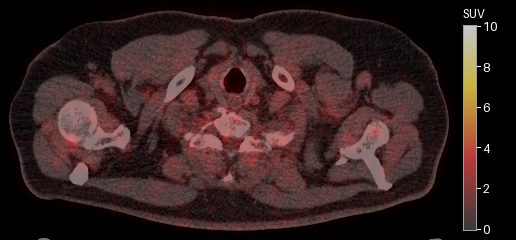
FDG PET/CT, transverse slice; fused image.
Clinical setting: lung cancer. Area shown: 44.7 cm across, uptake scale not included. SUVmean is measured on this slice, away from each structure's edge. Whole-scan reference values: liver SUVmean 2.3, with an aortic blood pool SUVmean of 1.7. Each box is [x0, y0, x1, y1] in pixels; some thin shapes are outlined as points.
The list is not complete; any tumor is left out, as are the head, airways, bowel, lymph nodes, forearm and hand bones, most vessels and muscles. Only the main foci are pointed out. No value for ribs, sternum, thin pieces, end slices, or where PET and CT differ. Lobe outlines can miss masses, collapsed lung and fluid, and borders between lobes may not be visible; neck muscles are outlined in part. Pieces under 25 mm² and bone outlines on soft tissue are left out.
Lower neck and top of the chest.
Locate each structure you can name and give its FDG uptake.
On this slice:
Left thyroid lobe: [246, 78, 257, 101]
Right thyroid lobe: [209, 75, 222, 99]
Left deep back muscles: [237, 153, 268, 183]; SUVmean 1.3
Right deep back muscles: [192, 150, 223, 179]; SUVmean 1.3
Left clavicle: [272, 65, 293, 90]; SUVmean 1.6
Right clavicle: [164, 66, 194, 102]; SUVmean 0.8
Right humerus: [57, 100, 98, 143]; SUVmean 1.0
Left scapula: outline 375,120 388,130 387,141 374,151 390,183 386,189 378,187 363,160 336,163 341,156 340,150 356,143; SUVmean 1.0
Right scapula: [80, 125, 128, 149] and [70, 162, 87, 184]; SUVmean 1.0
Vertebrae (parts of two levels): [201, 110, 249, 136] and [190, 135, 220, 148] and [240, 137, 271, 152] and [210, 144, 220, 148] and [224, 173, 231, 179]; SUVmean 1.7
Right rib: [186, 133, 194, 138]
Left rib: [264, 133, 291, 145]